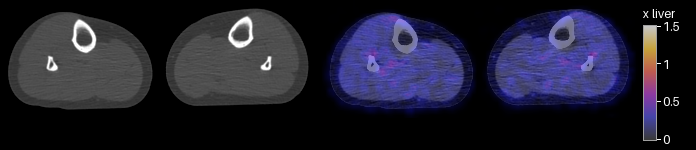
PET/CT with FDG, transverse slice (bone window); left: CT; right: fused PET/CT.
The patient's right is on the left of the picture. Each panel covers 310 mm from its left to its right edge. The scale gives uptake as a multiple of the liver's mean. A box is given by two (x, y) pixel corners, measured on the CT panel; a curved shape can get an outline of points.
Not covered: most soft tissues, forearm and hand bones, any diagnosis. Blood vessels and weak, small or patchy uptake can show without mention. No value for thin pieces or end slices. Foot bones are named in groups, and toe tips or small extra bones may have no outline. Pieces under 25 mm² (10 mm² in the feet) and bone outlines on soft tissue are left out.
Lower legs.
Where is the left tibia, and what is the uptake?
At (228, 16)-(253, 48); mean uptake 0.1 times the liver's.
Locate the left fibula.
At (260, 56)-(271, 71).
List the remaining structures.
Right fibula: (46, 55)-(57, 71)
Right tibia: (71, 19)-(96, 53); mean uptake 0.1 times the liver's